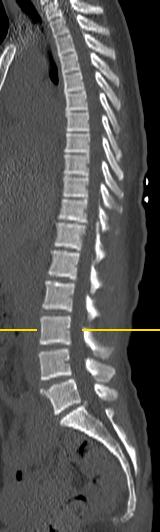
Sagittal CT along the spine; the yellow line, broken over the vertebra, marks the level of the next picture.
The slice is at L3.
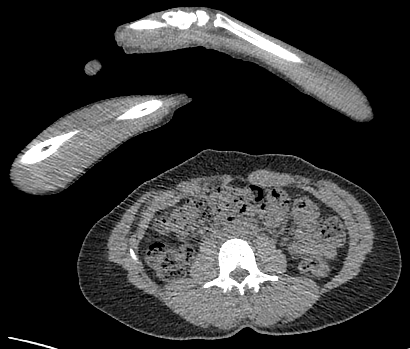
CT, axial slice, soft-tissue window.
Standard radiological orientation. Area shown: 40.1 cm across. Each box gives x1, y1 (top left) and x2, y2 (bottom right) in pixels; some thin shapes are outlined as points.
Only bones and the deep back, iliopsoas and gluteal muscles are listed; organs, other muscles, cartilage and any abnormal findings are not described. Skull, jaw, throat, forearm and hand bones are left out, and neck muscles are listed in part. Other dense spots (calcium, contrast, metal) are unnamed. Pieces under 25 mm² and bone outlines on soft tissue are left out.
Structures:
L3: outline 234,238 246,241 256,268 276,279 260,280 256,290 253,281 248,280 241,288 243,293 235,284 228,284 226,290 216,284 204,287 219,276 220,248 225,241
Right rib 12: x1=131 y1=249 x2=135 y2=259
Left paraspinal muscles: x1=250 y1=281 x2=313 y2=322
Right paraspinal muscles: x1=168 y1=289 x2=241 y2=327
Left psoas muscle: x1=254 y1=238 x2=284 y2=271
Right psoas muscle: x1=191 y1=241 x2=216 y2=279